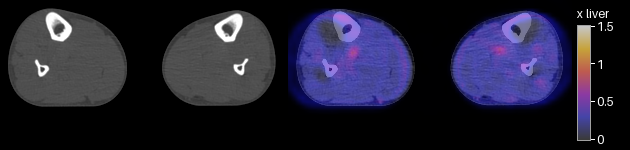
FDG PET/CT, transverse slice (bone window); CT on the left, PET fused with CT on the right.
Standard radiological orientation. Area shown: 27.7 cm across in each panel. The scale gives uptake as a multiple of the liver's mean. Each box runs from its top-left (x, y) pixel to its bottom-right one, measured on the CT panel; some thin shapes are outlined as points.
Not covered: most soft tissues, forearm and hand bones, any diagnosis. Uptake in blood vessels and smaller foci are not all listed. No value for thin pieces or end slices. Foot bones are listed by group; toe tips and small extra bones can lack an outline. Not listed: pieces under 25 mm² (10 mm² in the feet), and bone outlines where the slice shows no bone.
The slice passes through the lower legs.
[{"structure": "left fibula", "location": "(233, 58) to (248, 75)"}, {"structure": "right fibula", "location": "(34, 59) to (49, 76)"}, {"structure": "left tibia", "location": "(214, 13) to (243, 42)", "uptake": "mean uptake 0.2 times the liver's"}, {"structure": "right tibia", "location": "(45, 11) to (72, 42)", "uptake": "mean uptake 0.3 times the liver's"}]